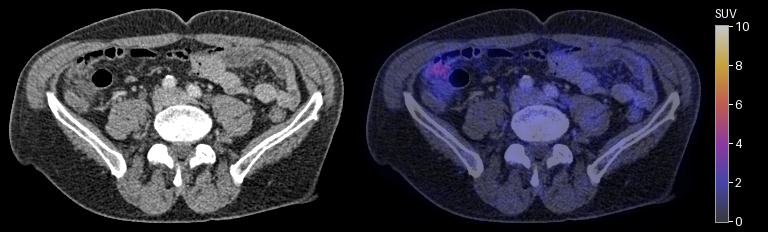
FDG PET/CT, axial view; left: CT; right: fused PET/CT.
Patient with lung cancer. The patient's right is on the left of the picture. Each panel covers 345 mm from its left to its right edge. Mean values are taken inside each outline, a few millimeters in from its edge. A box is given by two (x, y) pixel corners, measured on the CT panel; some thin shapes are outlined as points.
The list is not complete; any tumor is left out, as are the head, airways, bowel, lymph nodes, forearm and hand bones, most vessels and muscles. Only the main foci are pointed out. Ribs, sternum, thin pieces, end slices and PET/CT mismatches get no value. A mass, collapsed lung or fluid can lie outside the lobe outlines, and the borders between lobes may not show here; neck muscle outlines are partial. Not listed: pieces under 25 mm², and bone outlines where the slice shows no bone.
Lower abdomen, at the iliac crests.
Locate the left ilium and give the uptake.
Outline (315, 91) (322, 96) (321, 106) (314, 114) (316, 117) (266, 149) (250, 165) (242, 181) (235, 184) (232, 165) (260, 142) (288, 127); SUVmean 0.7.
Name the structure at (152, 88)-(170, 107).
Right common iliac vein, SUVmean 1.3.
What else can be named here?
Left gluteus medius: outline (308, 122) (311, 122) (308, 137) (290, 155) (254, 170) (254, 165) (266, 151); SUVmean 0.5
Right common iliac artery: (161, 76)-(176, 87)
Right gluteus medius: outline (58, 124) (88, 142) (104, 164) (98, 166) (75, 149) (64, 138); SUVmean 0.5
Left iliacus: (248, 122)-(287, 147)
Left common iliac artery: (186, 84)-(202, 98)
Right deep back muscles: (125, 159)-(173, 210); SUVmean 0.6
Left deep back muscles: (188, 168)-(233, 209); SUVmean 0.6
Right ilium: outline (48, 91) (75, 121) (122, 156) (125, 164) (122, 177) (112, 174) (111, 167) (100, 153) (55, 117) (48, 103); SUVmean 0.8
Right psoas: (108, 99)-(147, 135); SUVmean 0.6
Vertebrae (parts of two levels): (154, 105)-(211, 140) and (148, 144)-(165, 160) and (197, 144)-(214, 163) and (154, 150)-(173, 166) and (191, 151)-(208, 166) and (174, 171)-(180, 184); SUVmean 1.4
Left common iliac vein: (169, 88)-(190, 103)
Left psoas: (212, 96)-(250, 135); SUVmean 1.1
Right iliacus: (78, 118)-(110, 143)